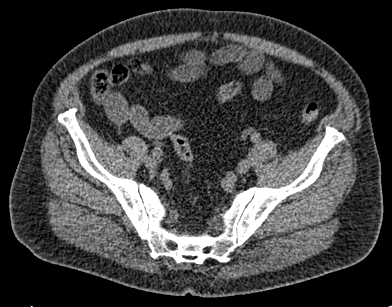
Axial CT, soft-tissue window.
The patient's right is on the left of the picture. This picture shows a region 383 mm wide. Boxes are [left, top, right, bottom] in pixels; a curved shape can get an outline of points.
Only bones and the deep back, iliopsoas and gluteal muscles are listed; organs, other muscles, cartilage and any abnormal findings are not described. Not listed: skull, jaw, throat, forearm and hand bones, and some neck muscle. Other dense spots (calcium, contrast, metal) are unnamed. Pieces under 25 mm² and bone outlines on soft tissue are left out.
The slice passes through the pelvis.
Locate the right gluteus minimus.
Outline 58,129 68,135 77,159 102,185 92,184 72,170 61,153.
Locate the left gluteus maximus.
At [229, 223, 334, 275].
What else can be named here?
Right gluteus medius: outline 48,142 53,143 63,164 78,180 116,202 123,216 104,213 54,193 44,179 41,165 41,148
Right iliopsoas: [83, 126, 145, 176]
Right gluteus maximus: [46, 200, 147, 268]
Left ilium: outline 328,125 341,132 344,138 325,154 314,181 281,199 251,235 238,245 238,222 254,198 252,191 277,188 296,179 322,150
Left gluteus minimus: outline 331,154 336,155 336,158 330,178 321,187 314,188 301,196 295,196 294,194 315,181
Sacrum: outline 143,186 156,194 164,209 159,227 177,237 219,237 224,234 226,223 223,216 238,194 251,192 251,198 237,219 236,247 228,252 227,261 218,261 211,256 200,264 177,262 168,255 154,258 146,238 149,214 140,193
Left gluteus medius: outline 342,155 350,157 353,174 347,191 333,210 322,218 296,227 269,230 268,222 278,209 329,181
Right ilium: outline 72,108 76,109 74,118 94,156 121,179 136,183 148,219 144,236 138,235 112,189 95,178 78,158 71,134 58,121 58,115
Left iliopsoas: [248, 131, 324, 187]